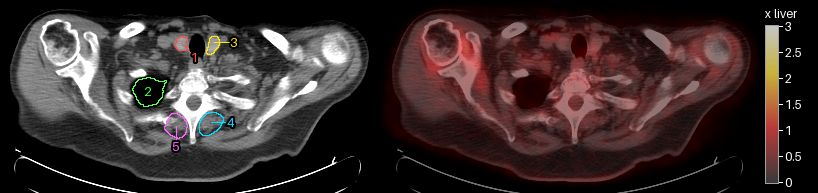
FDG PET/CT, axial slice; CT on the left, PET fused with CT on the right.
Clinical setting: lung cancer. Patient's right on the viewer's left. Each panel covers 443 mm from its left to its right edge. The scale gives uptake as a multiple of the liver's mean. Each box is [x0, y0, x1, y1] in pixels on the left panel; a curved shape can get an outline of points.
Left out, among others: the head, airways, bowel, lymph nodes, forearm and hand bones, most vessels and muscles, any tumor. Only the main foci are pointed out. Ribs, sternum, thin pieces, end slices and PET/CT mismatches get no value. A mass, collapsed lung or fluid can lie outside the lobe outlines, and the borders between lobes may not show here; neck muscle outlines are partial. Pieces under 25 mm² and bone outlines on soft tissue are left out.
The slice passes through the thoracic inlet.
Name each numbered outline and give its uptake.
1: right lobe of the thyroid
2: upper lobe of the right lung
3: left lobe of the thyroid
4: left paraspinal muscles, about 0.3 x liver
5: right paraspinal muscles, about 0.2 x liver
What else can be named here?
Left clavicle: [265, 31, 294, 57]
Right clavicle: [119, 24, 142, 38]
Left humerus: [322, 35, 346, 64]
Right humerus: [40, 19, 79, 66]; about 0.4 x liver
Left scapula: outline 311,81 317,82 313,90 296,96 280,113 266,119 255,131 252,129 278,96 274,96 278,86 289,83 286,93 292,96 and [293, 46, 305, 59] and [312, 57, 320, 64]
Right scapula: outline 87,32 95,35 99,56 90,95 99,107 123,127 131,138 129,140 115,122 98,115 94,105 84,97 71,76 57,72 79,53 87,55 90,52 90,43 84,37; about 0.5 x liver
Vertebrae (parts of three levels): [179, 72, 207, 92] and outline 183,92 189,94 184,104 191,111 197,110 202,103 199,94 208,95 221,104 221,108 208,109 198,119 193,143 190,142 188,121 180,111 172,107 and [164, 117, 171, 123]; about 0.6 x liver
Right ribs: [131, 70, 146, 77] and [119, 91, 132, 103] and [166, 91, 175, 97] and [141, 115, 161, 120]
Left ribs: [219, 75, 248, 84] and [214, 90, 253, 108]